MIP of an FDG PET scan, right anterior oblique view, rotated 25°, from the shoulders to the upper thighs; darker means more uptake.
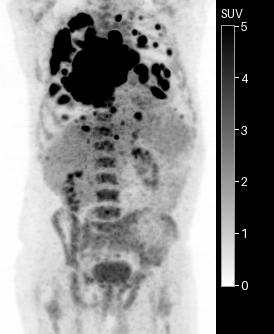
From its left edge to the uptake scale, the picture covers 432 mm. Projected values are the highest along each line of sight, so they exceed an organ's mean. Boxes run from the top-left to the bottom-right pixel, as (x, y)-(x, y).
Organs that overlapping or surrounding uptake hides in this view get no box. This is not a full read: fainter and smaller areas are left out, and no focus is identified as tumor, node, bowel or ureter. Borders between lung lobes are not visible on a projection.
Visible uptake, head to foot:
Spleen: (126, 99)-(192, 162); around SUV 2.0 as projected
Left kidney: (124, 137)-(164, 195); peak above the display maximum of SUV 5
Right kidney: (56, 164)-(90, 217); peak above the display maximum of SUV 5
Bladder: (89, 260)-(137, 292); SUV up to 4.2 here
An area of increased uptake lies in the chest, covering (48, 11)-(141, 107); peak above the display maximum of SUV 5. Focal uptake in the chest, left of the midline, at (136, 30)-(148, 44): peak above the display maximum of SUV 5. Increased uptake in the chest, left of the midline covers (132, 62)-(168, 100) (peak above the display maximum of SUV 5). There is a focus of increased uptake over the liver (peak above the display maximum of SUV 5), at (80, 125)-(89, 131). A focus of increased uptake lies in the left lung field, in or next to the upper lobe of the left lung, at (154, 23)-(161, 29); peak above the display maximum of SUV 5. There is a focus of increased uptake in the chest, left of the midline (peak above the display maximum of SUV 5), at (132, 111)-(143, 122).
Further areas of uptake project over the abdomen or pelvis at (113, 134)-(119, 139); peak above the display maximum of SUV 5.